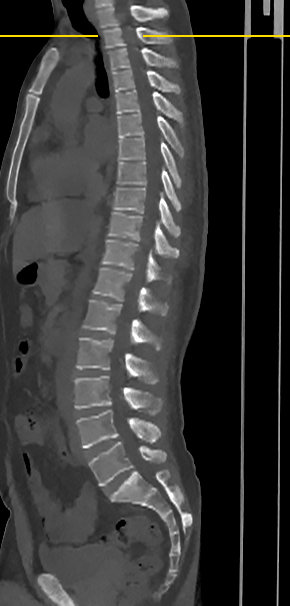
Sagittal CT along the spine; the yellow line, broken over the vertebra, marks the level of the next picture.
The slice is at T2.
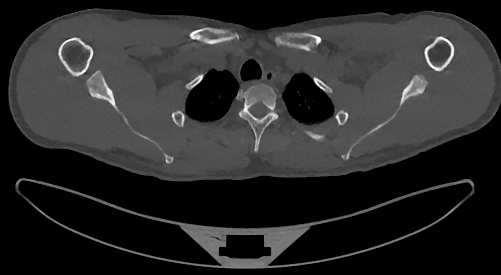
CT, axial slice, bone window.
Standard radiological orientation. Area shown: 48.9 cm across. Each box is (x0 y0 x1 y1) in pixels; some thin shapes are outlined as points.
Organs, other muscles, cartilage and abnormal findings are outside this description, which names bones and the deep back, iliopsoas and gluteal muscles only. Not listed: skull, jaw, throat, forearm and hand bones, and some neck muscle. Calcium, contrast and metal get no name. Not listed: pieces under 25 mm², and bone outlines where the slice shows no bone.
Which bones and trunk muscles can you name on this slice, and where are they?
T2: (244 86 275 108) and outline 242,110 246,110 256,119 263,119 270,113 278,116 261,133 257,152 254,152 253,129 248,121 239,115. Left rib 1 at (313 76 333 92). The left rib 2 is at (337 110 348 124). The left rib 3 is at (300 130 328 141). Right rib 1: (186 73 203 89). Right rib 2 at (170 110 186 126) and (236 91 242 99). The left clavicle is at (276 32 320 51). Right clavicle: (191 27 238 43). Left humerus: (425 36 455 71). Right humerus: (58 36 92 75). Left scapula at outline 414,78 424,79 422,94 405,101 389,123 359,141 349,158 344,158 354,142 393,117 399,108 403,90. Right scapula at outline 95,72 100,73 111,89 115,105 129,126 154,141 172,158 169,163 151,141 135,134 112,106 90,95 89,78. The left paraspinal muscles are at (263 127 292 155). Right paraspinal muscles: (220 124 252 153).